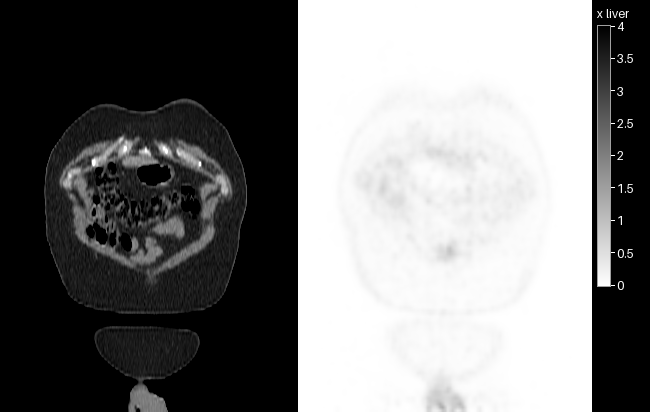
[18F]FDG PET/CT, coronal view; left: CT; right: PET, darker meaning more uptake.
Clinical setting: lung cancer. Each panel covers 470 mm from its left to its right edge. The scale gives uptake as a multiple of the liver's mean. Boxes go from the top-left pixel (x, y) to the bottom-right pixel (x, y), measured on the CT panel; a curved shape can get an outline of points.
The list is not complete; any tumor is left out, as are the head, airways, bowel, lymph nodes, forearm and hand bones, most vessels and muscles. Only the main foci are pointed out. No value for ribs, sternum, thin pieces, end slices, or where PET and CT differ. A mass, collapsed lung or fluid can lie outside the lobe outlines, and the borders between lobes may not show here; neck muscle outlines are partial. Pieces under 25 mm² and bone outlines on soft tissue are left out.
The plane lies in the front part of the trunk.
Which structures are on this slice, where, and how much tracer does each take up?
Anatomy and uptake:
Liver: (123, 156) to (156, 164)
Stomach: (136, 162) to (173, 186); mean uptake 0.1 times the liver's